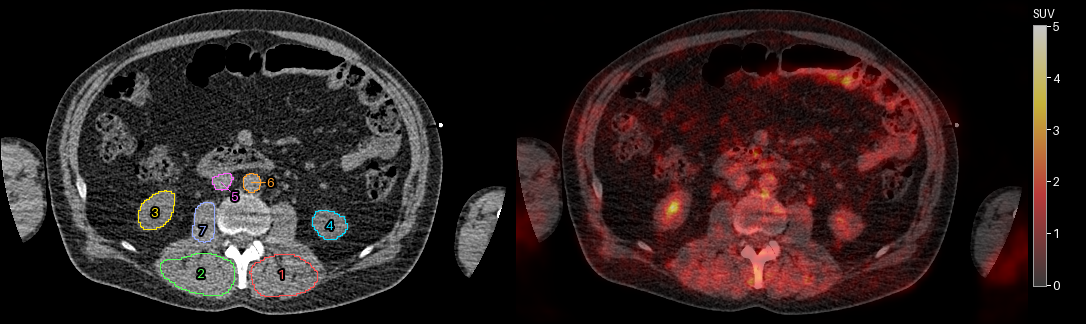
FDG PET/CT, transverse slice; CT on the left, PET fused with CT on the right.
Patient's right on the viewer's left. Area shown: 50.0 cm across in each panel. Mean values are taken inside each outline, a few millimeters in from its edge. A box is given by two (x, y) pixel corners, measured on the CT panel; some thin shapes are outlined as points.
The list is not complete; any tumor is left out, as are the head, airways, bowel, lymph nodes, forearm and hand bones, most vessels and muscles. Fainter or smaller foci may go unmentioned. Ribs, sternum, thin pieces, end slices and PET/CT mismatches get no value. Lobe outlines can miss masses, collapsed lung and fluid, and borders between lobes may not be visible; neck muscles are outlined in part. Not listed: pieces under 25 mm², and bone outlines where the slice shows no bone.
The slice passes through the abdomen.
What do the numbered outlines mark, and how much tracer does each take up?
1: left deep back muscles, SUVmean about 1.3
2: right deep back muscles, SUVmean about 1.2
3: right kidney, SUVmean about 1.8
4: left kidney, SUVmean about 1.4
5: inferior vena cava, SUVmean about 1.4
6: aorta, SUVmean about 1.7
7: right psoas, SUVmean about 0.7
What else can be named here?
Left psoas: (271, 203)-(294, 242); SUVmean about 0.8
Vertebrae (parts of two levels): (220, 225)-(230, 232) and (254, 240)-(263, 255) and (226, 247)-(257, 287); SUVmean about 1.5
Right ribs: (77, 179)-(85, 196) and (123, 242)-(134, 250)
Left rib: (361, 247)-(373, 255)